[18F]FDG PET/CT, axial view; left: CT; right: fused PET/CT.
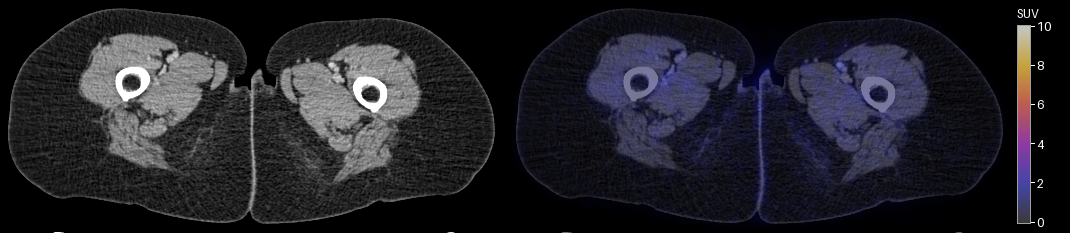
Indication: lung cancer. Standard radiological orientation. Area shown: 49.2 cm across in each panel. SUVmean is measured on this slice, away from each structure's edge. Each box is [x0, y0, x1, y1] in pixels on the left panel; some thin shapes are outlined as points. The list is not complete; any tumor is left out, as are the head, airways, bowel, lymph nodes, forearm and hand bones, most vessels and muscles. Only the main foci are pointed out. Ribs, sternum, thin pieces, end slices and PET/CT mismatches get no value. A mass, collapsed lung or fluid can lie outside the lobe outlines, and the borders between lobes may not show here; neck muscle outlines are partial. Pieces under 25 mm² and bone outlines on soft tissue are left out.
Level of the upper thighs, below the pelvic bones.
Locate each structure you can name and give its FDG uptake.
[{"structure": "left gluteus maximus", "location": "[348, 122, 391, 169]", "uptake": "SUVmean about 0.6"}, {"structure": "right gluteus maximus", "location": "[107, 115, 160, 163]", "uptake": "SUVmean about 0.5"}, {"structure": "left femur", "location": "[353, 76, 386, 111]", "uptake": "SUVmean about 0.7"}, {"structure": "right femur", "location": "[115, 66, 149, 100]", "uptake": "SUVmean about 0.7"}]